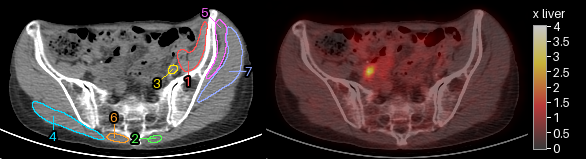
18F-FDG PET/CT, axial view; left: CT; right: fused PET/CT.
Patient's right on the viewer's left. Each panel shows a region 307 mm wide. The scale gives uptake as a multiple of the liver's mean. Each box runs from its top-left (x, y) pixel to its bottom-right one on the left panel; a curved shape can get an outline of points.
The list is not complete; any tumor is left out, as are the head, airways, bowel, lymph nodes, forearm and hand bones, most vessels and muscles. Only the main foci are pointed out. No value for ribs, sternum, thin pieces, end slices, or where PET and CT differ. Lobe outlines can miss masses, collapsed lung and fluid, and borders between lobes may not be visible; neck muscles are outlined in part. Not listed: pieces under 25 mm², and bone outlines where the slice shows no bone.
Pelvis.
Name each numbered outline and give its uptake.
1: left iliopsoas, mean uptake 0.3 times the liver's
2: left deep back muscles
3: left iliac vein
4: right gluteus maximus, mean uptake 0.4 times the liver's
5: left gluteus minimus, mean uptake 0.2 times the liver's
6: right deep back muscles
7: left gluteus medius, mean uptake 0.3 times the liver's
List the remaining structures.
Right iliac vein: (91, 65) to (99, 74)
Left gluteus maximus: outline (231, 88) (233, 98) (221, 116) (191, 132) (172, 136) (200, 106); mean uptake 0.3 times the liver's
Right gluteus medius: (15, 55) to (68, 109); mean uptake 0.4 times the liver's
Right gluteus minimus: outline (29, 38) (32, 42) (34, 58) (53, 82) (31, 65) (27, 49) (27, 40)
Right iliopsoas: (46, 50) to (85, 77); mean uptake 0.4 times the liver's
Left ilium: outline (211, 10) (217, 13) (214, 59) (188, 113) (174, 126) (171, 121) (174, 81) (195, 69) (202, 61) (207, 46); mean uptake 0.4 times the liver's
Right ilium: outline (33, 21) (38, 23) (43, 51) (49, 63) (63, 75) (87, 84) (85, 87) (94, 111) (92, 127) (78, 119) (61, 85) (38, 62) (34, 41) (26, 31) (28, 24); mean uptake 0.5 times the liver's
Sacrum: (88, 82) to (173, 145); mean uptake 0.5 times the liver's
Further areas of uptake in the abdomen or pelvis: (100, 66) to (107, 75); peak uptake 3.4 times the liver's mean.